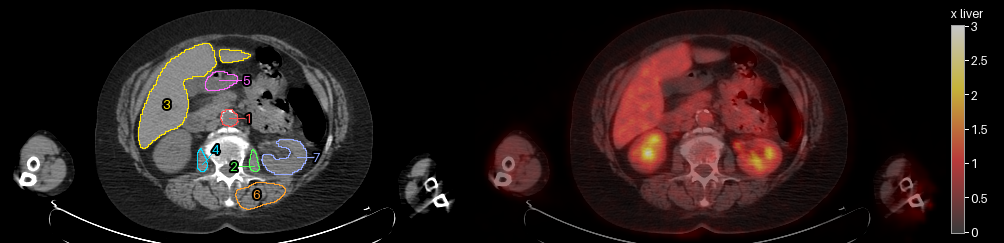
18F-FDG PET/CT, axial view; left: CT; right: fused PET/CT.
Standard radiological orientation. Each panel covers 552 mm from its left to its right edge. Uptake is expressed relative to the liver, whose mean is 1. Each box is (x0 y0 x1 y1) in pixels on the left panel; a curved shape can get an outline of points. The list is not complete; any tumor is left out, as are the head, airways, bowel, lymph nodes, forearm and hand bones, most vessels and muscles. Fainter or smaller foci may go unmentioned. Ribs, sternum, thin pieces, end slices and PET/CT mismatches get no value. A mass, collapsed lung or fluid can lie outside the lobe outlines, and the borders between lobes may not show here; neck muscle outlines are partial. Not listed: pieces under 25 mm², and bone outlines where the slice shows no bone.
Abdominal level.
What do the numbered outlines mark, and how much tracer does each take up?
1: aorta, mean uptake 0.9 times the liver's
2: left psoas
3: liver, here 1.0 times the whole liver's mean
4: right psoas
5: stomach, mean uptake 0.3 times the liver's
6: left deep back muscles, mean uptake 0.3 times the liver's
7: left kidney, mean uptake 1.4 times the liver's
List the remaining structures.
Gallbladder: (184 77 201 96); mean uptake 0.3 times the liver's
Right kidney: (153 130 191 171); mean uptake 1.6 times the liver's
Pancreas: (199 93 227 116)
Inferior vena cava: (206 120 219 130)
Right deep back muscles: (169 183 224 207); mean uptake 0.4 times the liver's
Vertebrae (parts of two levels): outline 224,137 234,137 243,147 242,171 262,180 251,179 244,183 236,178 229,186 224,180 196,180 216,171 208,151 214,141 and (226 199 232 205); mean uptake 0.7 times the liver's
Increased uptake in or close to the right kidney lies at (168 148 177 158) and (175 137 182 142); highest among them: peak uptake 2.9 times the liver's mean.